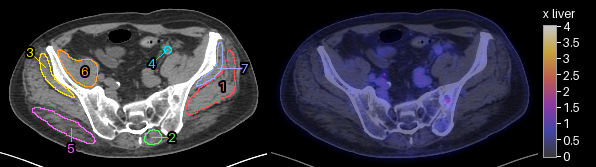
PET/CT with FDG, axial view; CT on the left, PET fused with CT on the right.
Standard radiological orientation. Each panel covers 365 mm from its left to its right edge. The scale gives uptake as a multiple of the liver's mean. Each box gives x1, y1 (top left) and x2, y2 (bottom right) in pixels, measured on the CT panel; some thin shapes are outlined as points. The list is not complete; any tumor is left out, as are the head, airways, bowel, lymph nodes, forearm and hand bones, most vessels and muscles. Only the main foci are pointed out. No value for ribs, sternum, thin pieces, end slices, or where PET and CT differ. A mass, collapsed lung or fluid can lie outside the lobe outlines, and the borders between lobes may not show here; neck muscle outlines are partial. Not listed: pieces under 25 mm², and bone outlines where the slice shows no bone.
Pelvis.
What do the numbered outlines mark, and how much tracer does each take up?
1: left gluteus medius, about 0.2 x liver
2: left paraspinal muscles, about 0.4 x liver
3: right gluteus minimus, about 0.2 x liver
4: left iliac artery
5: right gluteus maximus, about 0.2 x liver
6: right iliopsoas muscle, about 0.4 x liver
7: left gluteus minimus
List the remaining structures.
Right iliac artery: x1=98 y1=73 x2=104 y2=81
Left iliac vein: x1=143 y1=73 x2=160 y2=85; about 0.9 x liver
Right iliac vein: x1=105 y1=77 x2=114 y2=85
Right paraspinal muscles: x1=116 y1=132 x2=136 y2=147; about 0.4 x liver
Left gluteus maximus: x1=185 y1=107 x2=223 y2=133; about 0.2 x liver
Right gluteus medius: outline 29,61 35,62 41,80 50,90 82,108 84,113 82,118 66,113 58,107 31,101 26,75 26,64; about 0.2 x liver
Left iliopsoas muscle: x1=161 y1=36 x2=208 y2=82; about 0.3 x liver
Left iliac bone: outline 210,32 217,32 220,36 215,47 215,64 190,86 182,110 181,128 172,136 166,135 161,130 161,125 171,112 172,87 188,80 204,62 209,48; about 0.7 x liver
Right iliac bone: outline 49,46 56,53 65,73 73,81 87,90 97,88 98,102 112,138 100,137 94,131 80,98 55,78 47,51; about 0.5 x liver
Sacrum: x1=99 y1=87 x2=172 y2=140; about 0.4 x liver